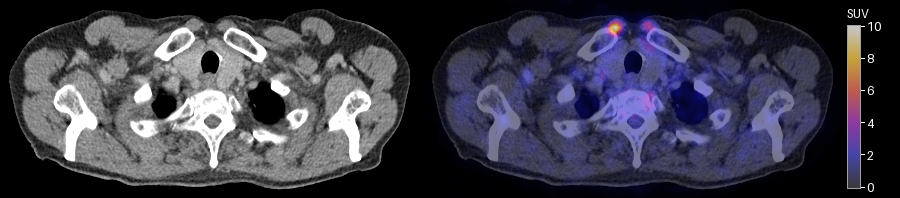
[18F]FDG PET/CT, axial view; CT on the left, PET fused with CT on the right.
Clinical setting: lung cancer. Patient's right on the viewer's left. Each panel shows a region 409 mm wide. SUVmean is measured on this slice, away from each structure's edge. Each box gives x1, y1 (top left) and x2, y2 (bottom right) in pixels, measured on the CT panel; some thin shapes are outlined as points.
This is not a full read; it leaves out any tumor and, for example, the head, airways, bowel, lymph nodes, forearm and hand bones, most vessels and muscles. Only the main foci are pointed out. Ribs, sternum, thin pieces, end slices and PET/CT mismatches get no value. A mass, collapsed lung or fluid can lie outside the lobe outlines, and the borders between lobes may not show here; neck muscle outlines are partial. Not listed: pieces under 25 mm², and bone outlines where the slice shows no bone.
Level of the thoracic inlet.
[{"structure": "upper lobe of the left lung", "location": "x1=250 y1=86 x2=282 y2=122"}, {"structure": "upper lobe of the right lung", "location": "x1=154 y1=97 x2=175 y2=117"}, {"structure": "left lobe of the thyroid", "location": "x1=213 y1=43 x2=241 y2=83", "uptake": "mean SUV 1.1"}, {"structure": "right lobe of the thyroid", "location": "x1=182 y1=47 x2=204 y2=79", "uptake": "mean SUV 1.4"}, {"structure": "left paraspinal muscles", "location": "x1=220 y1=134 x2=252 y2=163", "uptake": "mean SUV 0.7"}, {"structure": "right paraspinal muscles", "location": "x1=174 y1=134 x2=207 y2=162", "uptake": "mean SUV 0.7"}, {"structure": "left clavicle", "location": "x1=225 y1=29 x2=267 y2=61", "uptake": "mean SUV 1.2"}, {"structure": "right clavicle", "location": "x1=153 y1=29 x2=193 y2=59", "uptake": "mean SUV 1.1"}, {"structure": "left scapula", "location": "x1=328 y1=89 x2=370 y2=160", "uptake": "mean SUV 1.0"}, {"structure": "right scapula", "location": "x1=54 y1=84 x2=98 y2=159", "uptake": "mean SUV 0.9"}, {"structure": "vertebrae (parts of three levels)", "location": "x1=191 y1=91 x2=222 y2=105 and outline 217,95 225,97 234,118 234,128 220,138 216,165 211,167 211,149 206,138 196,130 175,131 174,126 187,122 195,109 214,102 and x1=241 y1=132 x2=253 y2=142", "uptake": "mean SUV 1.6"}, {"structure": "right ribs", "location": "x1=134 y1=86 x2=150 y2=102 and x1=166 y1=101 x2=191 y2=124 and x1=131 y1=121 x2=156 y2=136"}, {"structure": "left ribs", "location": "x1=271 y1=81 x2=289 y2=96 and x1=232 y1=99 x2=240 y2=109 and x1=286 y1=110 x2=307 y2=128 and x1=254 y1=130 x2=282 y2=142"}]
There is a focus of increased uptake in the lower neck or upper chest, right of the midline, next to the right clavicle (peak above the display maximum of SUV 10), at x1=183 y1=20 x2=200 y2=37. There is a focus of increased uptake in the lower neck or upper chest, near the midline, next to the left clavicle (SUV up to 4.8 here), at x1=220 y1=21 x2=232 y2=31. A focus of increased uptake lies in the lower neck or upper chest, left of the midline, next to the spine and a left rib, at x1=223 y1=91 x2=230 y2=107; SUV up to 3.9 here. Focal uptake in the lower neck or upper chest, near the midline, next to the left lobe of the thyroid and the left clavicle, at x1=223 y1=44 x2=228 y2=50: SUV up to 3.2 here. Uptake next to a vertebra can come from degenerative change or muscle, though infection, inflammation or a tumor can look alike.